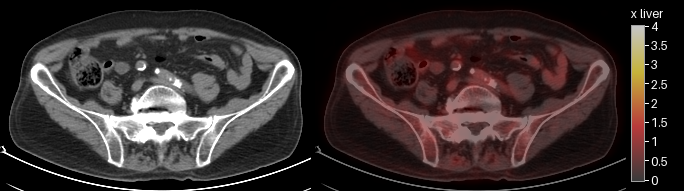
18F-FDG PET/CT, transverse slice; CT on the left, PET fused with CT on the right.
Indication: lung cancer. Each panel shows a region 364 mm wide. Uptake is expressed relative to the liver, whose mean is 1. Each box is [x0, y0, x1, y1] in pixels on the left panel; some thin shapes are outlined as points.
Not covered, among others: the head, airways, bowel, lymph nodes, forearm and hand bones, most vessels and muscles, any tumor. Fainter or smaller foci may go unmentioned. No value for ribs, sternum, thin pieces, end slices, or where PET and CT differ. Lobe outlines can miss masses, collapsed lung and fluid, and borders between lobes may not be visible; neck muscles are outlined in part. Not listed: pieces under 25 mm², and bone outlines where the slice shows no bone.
The slice passes through the pelvis.
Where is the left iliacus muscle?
Outline 267,80 264,92 248,105 222,114 214,111 235,98 244,98 256,93.
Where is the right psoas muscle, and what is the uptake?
At [100, 82, 120, 102]; about 0.3 x liver.
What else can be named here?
Right paraspinal muscles: [125, 145, 156, 170]; about 0.5 x liver
Right iliac bone: outline 37,64 47,69 61,93 71,103 108,116 122,146 121,166 108,161 106,144 90,120 34,82 31,70; about 0.6 x liver
Right gluteus medius: outline 36,88 89,124 100,136 104,145 103,151 97,151 58,123 36,97; about 0.3 x liver
Sacrum: [110, 110, 211, 143]; about 0.5 x liver
Left iliac vein: [152, 76, 173, 87]
Left iliac artery: outline 156,69 163,69 172,73 187,84 190,90 176,86 169,79 158,75 155,72
Right common iliac artery: [136, 58, 144, 73]
Left psoas muscle: [192, 74, 217, 100]; about 0.3 x liver
Left paraspinal muscles: [166, 144, 192, 169]; about 0.4 x liver
Right common iliac vein: [131, 79, 141, 91]
Left iliac bone: outline 282,60 287,60 293,68 290,78 267,99 231,120 213,146 208,163 198,166 197,149 202,136 212,125 213,118 238,112 255,103 267,90 273,72; about 0.5 x liver
Right iliacus muscle: [72, 100, 105, 111]
Left gluteus medius: outline 284,86 288,87 288,93 276,112 227,151 217,154 216,148 228,129 238,119 266,103; about 0.3 x liver
Vertebra: [133, 86, 184, 110]; about 0.5 x liver